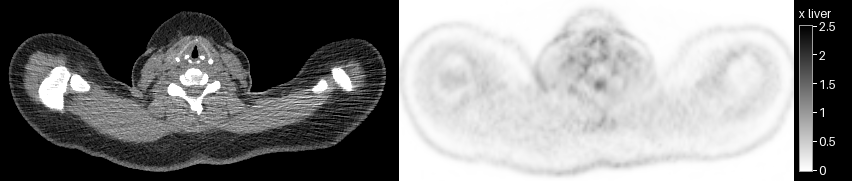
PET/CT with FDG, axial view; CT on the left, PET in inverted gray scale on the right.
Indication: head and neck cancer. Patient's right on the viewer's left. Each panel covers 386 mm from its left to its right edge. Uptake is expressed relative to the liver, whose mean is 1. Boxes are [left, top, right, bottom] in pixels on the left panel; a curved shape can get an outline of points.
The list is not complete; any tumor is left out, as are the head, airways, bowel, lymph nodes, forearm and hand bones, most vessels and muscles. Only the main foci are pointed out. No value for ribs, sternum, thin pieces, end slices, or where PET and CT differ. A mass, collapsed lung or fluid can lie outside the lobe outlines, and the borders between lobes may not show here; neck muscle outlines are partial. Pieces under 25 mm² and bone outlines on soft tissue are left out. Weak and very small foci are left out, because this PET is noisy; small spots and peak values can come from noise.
The slice passes through the middle of the neck.
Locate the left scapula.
At [332, 69, 351, 90].
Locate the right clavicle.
At [70, 75, 89, 90].
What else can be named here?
Left clavicle: [312, 81, 326, 92]
Cervical vertebrae (parts of two levels): [186, 70, 199, 75] and [201, 74, 208, 84] and [180, 76, 186, 84] and [204, 81, 218, 94] and [169, 84, 183, 94] and [184, 96, 202, 112]
Right scapula: [40, 67, 69, 111]; mean uptake 0.4 times the liver's